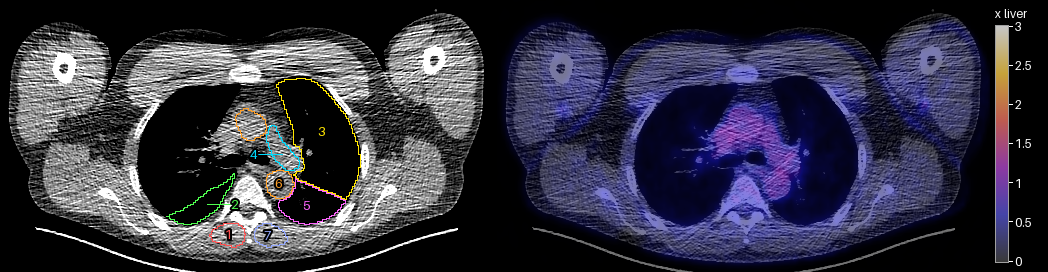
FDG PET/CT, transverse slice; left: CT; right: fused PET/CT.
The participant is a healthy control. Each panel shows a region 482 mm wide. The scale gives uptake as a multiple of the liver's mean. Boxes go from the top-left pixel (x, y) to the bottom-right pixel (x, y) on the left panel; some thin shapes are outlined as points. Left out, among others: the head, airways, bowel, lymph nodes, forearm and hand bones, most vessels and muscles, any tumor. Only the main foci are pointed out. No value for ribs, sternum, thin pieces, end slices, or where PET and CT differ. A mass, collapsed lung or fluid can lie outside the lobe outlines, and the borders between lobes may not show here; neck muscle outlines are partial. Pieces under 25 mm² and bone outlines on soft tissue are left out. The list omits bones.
The slice passes through the chest.
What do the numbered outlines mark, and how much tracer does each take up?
1: right deep back muscles, mean uptake 0.4 times the liver's
2: right lower lobe, mean uptake 0.2 times the liver's
3: left upper lobe, mean uptake 0.2 times the liver's
4: pulmonary artery, mean uptake 0.9 times the liver's
5: left lower lobe, mean uptake 0.3 times the liver's
6: aorta, mean uptake 0.9 times the liver's
7: left deep back muscles, mean uptake 0.4 times the liver's
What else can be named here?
Right upper lobe: (138, 85) to (239, 215); mean uptake 0.2 times the liver's